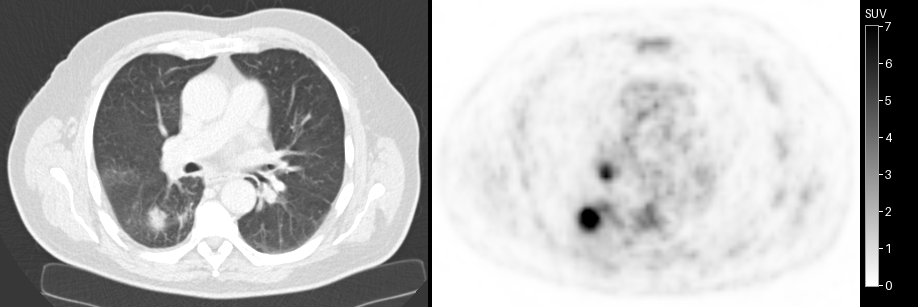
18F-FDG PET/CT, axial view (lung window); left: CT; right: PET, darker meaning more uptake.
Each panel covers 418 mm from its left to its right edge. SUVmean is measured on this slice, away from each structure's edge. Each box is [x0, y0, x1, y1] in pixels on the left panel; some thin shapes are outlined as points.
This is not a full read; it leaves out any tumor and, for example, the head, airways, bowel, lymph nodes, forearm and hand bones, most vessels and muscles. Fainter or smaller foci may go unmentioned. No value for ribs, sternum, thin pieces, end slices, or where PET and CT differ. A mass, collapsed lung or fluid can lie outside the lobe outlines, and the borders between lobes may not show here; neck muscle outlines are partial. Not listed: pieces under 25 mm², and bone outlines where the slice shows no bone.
Thoracic level.
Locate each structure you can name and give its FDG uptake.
| Structure | Location | Uptake |
|---|---|---|
| left lower lobe | [238, 186, 331, 253] and [249, 178, 257, 186] | SUVmean 0.6 |
| right lower lobe | [104, 177, 203, 247] | SUVmean 0.6 |
| left upper lobe | [230, 49, 344, 202] | SUVmean 0.3 |
| right upper lobe | [93, 54, 215, 240] | SUVmean 0.4 |
| aorta | [184, 78, 225, 119] and [221, 180, 255, 213] | SUVmean 1.5 |
| pulmonary artery | outline 240,83 255,84 260,89 259,103 245,125 212,153 182,163 173,162 173,152 181,144 223,116 232,87 | SUVmean 1.4 |
| left deep back muscles | [223, 255, 254, 276] | SUVmean 0.8 |
| right deep back muscles | [175, 255, 209, 273] | SUVmean 0.9 |
| left scapula | outline 376,184 383,186 382,194 368,204 351,232 335,242 353,225 357,215 366,205 371,188 | - |
| right scapula | outline 53,168 59,168 64,173 72,191 73,207 97,240 74,216 69,192 51,173 | - |
| sternum | [201, 38, 242, 54] | - |
| vertebrae (parts of two levels) | [196, 203, 232, 238] and [219, 242, 230, 250] and [199, 243, 209, 250] and [198, 248, 230, 268] | SUVmean 3.1 |
| right ribs | [158, 44, 166, 50] and outline 103,84 105,85 92,121 91,150 87,163 87,123 96,95 and [89, 172, 100, 203] and [101, 214, 123, 247] and outline 193,231 198,236 198,242 174,261 158,261 144,256 147,253 170,252 184,246 191,240 | - |
| left ribs | [320, 63, 348, 108] and [346, 138, 352, 165] and [337, 184, 351, 216] and outline 235,227 243,243 267,255 288,254 320,239 316,247 300,259 256,264 232,243 230,234 | - |
A focus of increased uptake lies in the right lung field, in or next to the right upper lobe, at [145, 204, 178, 233]; peak above SUV 7, the top of the scale. There is a focus of increased uptake in the chest, right of the midline, next to the right lower lobe and the right upper lobe (peak SUV 6.8 in this picture), at [167, 164, 183, 181].